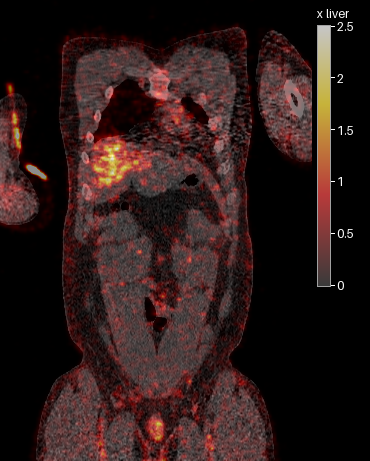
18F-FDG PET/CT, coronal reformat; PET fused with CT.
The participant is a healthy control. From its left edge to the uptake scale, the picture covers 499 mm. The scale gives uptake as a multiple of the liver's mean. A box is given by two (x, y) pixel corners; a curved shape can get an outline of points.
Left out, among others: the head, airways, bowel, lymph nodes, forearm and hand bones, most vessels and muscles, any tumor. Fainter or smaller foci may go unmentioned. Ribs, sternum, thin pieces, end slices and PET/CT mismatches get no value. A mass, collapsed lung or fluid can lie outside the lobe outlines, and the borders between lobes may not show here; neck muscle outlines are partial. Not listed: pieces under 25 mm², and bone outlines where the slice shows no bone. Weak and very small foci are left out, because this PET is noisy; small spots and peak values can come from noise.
The plane lies in the front part of the trunk.
| Structure | Location | Uptake |
|---|---|---|
| gallbladder | (99, 203)-(103, 208) | - |
| liver | (88, 139)-(195, 204) | mean uptake on this slice 0.7 times the whole liver's mean |
| right middle lobe | (93, 95)-(151, 141) | mean uptake 0.1 times the liver's |
| left upper lobe | outline (187, 92) (193, 95) (193, 101) (204, 111) (209, 120) (207, 122) (196, 118) (194, 113) (185, 106) (182, 100) | - |
| right upper lobe | (110, 80)-(144, 100) | - |
| stomach | (168, 171)-(205, 192) | mean uptake 0.0 times the liver's |
| right ventricle | (167, 107)-(187, 131) | - |
| left humerus | (284, 79)-(302, 118) | mean uptake 0.2 times the liver's |
| sternum | (149, 70)-(168, 99) | - |
| right ribs | (105, 86)-(111, 97) and (94, 110)-(100, 120) and (86, 132)-(93, 141) and (82, 152)-(87, 163) and (82, 184)-(90, 197) | - |
| left ribs | (211, 117)-(217, 125) and (214, 140)-(222, 150) and (222, 161)-(229, 173) | - |
There is a focus of increased uptake beside the right arm, where the CT shows air (peak over 2.5 x liver, where the scale ends), at (27, 165)-(45, 178). Focal uptake in or beside the right arm, at (15, 129)-(18, 139): peak over 2.5 x liver, where the scale ends. A focus of increased uptake lies in or beside the right arm, at (13, 114)-(15, 120); peak uptake 2.0 times the liver's mean. Uptake in or beside an arm can be tracer in a vein, in tubing or on the skin.